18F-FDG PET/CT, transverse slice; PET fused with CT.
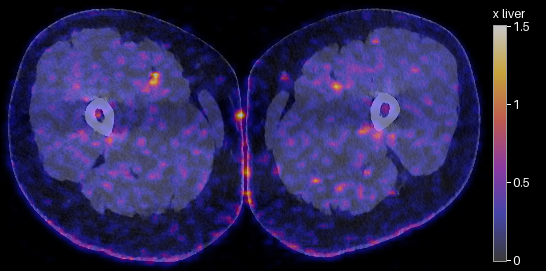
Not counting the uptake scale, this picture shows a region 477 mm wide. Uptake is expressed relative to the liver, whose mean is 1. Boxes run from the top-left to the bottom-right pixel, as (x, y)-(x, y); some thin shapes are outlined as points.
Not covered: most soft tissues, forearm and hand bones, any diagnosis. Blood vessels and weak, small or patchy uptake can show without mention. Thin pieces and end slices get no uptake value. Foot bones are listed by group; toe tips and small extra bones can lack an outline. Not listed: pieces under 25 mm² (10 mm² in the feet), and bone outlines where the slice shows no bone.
Thigh level.
Left femur, (371, 91)-(399, 130), mean uptake 0.3 times the liver's. The right femur is at (84, 96)-(114, 135), mean uptake 0.3 times the liver's.
A focus of increased uptake lies between the thighs, at (235, 110)-(245, 120); peak above 1.5 times the liver's mean, the top of the scale. A focus of increased uptake lies in the right thigh, at (149, 72)-(159, 85); peak above 1.5 times the liver's mean, the top of the scale. A blood vessel, other physiologic uptake, inflammation or a lesion can look like this.